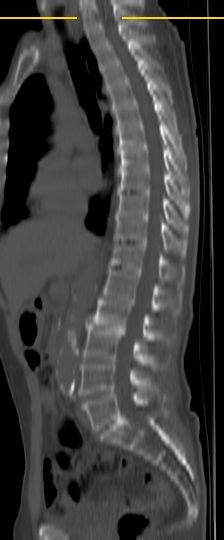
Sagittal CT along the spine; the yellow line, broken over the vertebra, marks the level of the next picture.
The line crosses the T1 vertebral body.
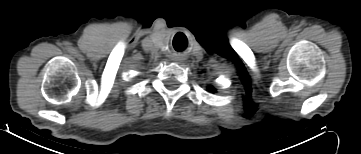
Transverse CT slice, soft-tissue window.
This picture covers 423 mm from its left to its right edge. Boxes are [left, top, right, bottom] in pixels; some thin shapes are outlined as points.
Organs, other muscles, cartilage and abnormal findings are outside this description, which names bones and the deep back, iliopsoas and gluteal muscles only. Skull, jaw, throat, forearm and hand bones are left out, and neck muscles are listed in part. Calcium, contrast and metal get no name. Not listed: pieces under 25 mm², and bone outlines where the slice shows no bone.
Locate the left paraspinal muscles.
At [174, 99, 197, 118].
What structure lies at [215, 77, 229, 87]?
Left rib 1.
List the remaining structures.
Left scapula: [270, 77, 303, 95] and [302, 93, 326, 113]
Left humerus: [287, 41, 325, 86]
T1: outline 154,81 159,81 169,91 174,91 182,85 189,89 175,100 168,111 163,96 152,84 and [158, 63, 186, 82]
Left rib 2: outline 191,82 207,93 225,97 228,101 219,105 206,102 196,92
Right clavicle: outline 118,44 123,48 110,90 103,102 97,108 91,109 88,106 95,102 102,75
Part of T2: [188, 92, 200, 104] and [139, 87, 150, 96]
Right rib 2: [129, 79, 150, 93]
Right paraspinal muscles: [143, 94, 163, 114]
Right scapula: [85, 80, 97, 105] and [40, 109, 64, 122]
Right humerus: [41, 57, 80, 104]
Left clavicle: [233, 40, 255, 69]
Right rib 1: [123, 71, 137, 80] and [152, 62, 162, 71]